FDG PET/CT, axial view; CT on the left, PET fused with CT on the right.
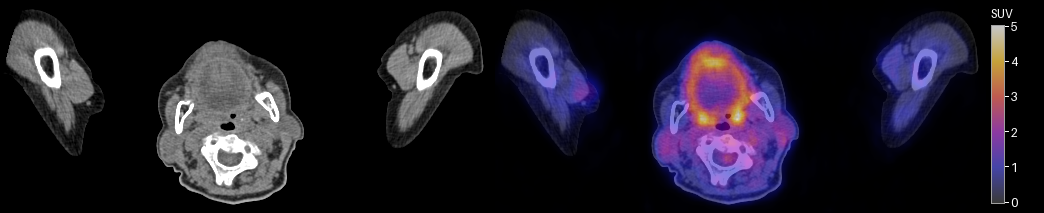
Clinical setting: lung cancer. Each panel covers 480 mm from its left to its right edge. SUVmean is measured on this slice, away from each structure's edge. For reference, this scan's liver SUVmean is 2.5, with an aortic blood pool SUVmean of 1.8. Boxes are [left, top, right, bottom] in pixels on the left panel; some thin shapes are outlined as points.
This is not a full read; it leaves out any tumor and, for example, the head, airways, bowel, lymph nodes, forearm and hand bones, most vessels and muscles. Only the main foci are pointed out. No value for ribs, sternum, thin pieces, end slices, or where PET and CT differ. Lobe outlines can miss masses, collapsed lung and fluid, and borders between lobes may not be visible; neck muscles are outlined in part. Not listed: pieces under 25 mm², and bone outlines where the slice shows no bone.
Level of the upper cervical spine.
Anatomy and uptake:
- Left humerus: [416, 49, 441, 91]; SUVmean 1.0
- Right humerus: [35, 47, 61, 89]; SUVmean 0.9
- Cervical vertebra: [201, 133, 259, 184]; SUVmean 1.8
Focal uptake at the level of the upper neck, left of the midline, in front of the spine, at [236, 95, 253, 123]: peak above SUV 5, the top of the scale. A focus of increased uptake lies at the level of the upper neck, right of the midline, in front of the spine, at [203, 111, 218, 124]; peak SUV 4.7 in this picture. There is a focus of increased uptake at the level of the upper neck, over 4 cm in front of the spine (peak SUV 4.3 in this picture), at [206, 55, 230, 68].